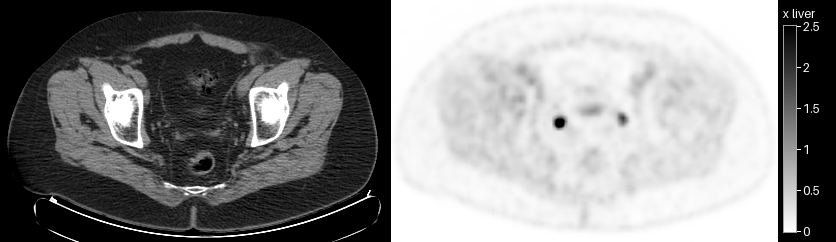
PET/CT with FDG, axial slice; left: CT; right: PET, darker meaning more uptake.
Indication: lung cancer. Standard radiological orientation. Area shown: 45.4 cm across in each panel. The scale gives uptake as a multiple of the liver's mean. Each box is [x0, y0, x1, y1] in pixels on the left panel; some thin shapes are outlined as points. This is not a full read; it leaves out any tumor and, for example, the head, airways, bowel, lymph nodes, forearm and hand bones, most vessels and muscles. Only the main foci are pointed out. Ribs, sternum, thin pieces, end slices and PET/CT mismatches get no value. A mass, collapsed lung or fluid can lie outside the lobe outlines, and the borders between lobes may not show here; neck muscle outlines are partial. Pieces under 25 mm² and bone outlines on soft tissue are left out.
Pelvis.
Anatomy and uptake:
Left external iliac or femoral artery: [251, 66, 263, 77]
Right external iliac or femoral artery: [123, 65, 132, 74]
Left external iliac or femoral vein: [237, 73, 254, 96]
Right external iliac or femoral vein: [132, 71, 146, 86]
Left gluteus maximus: outline 322,140 325,143 324,158 316,170 234,199 220,202 213,200 214,194 225,189 246,170; mean uptake 0.3 times the liver's
Right gluteus maximus: outline 61,135 114,153 144,169 173,194 174,200 171,203 161,202 115,178 66,160 59,151; mean uptake 0.4 times the liver's
Left gluteus medius: [286, 87, 338, 147]; mean uptake 0.3 times the liver's
Right gluteus medius: [48, 86, 93, 142]; mean uptake 0.4 times the liver's
Left gluteus minimus: outline 305,84 313,87 307,110 289,134 280,139; mean uptake 0.3 times the liver's
Right gluteus minimus: outline 82,87 86,88 93,104 104,118 109,134 102,131 82,109; mean uptake 0.4 times the liver's
Left iliopsoas: [256, 61, 301, 86]; mean uptake 0.3 times the liver's
Right iliopsoas: [90, 63, 133, 90]; mean uptake 0.5 times the liver's
Left ilium and acetabulum: [250, 82, 288, 146]; mean uptake 0.3 times the liver's
Right ilium and acetabulum: [102, 83, 142, 147]; mean uptake 0.5 times the liver's
Sacrum: outline 164,183 184,188 210,188 220,184 224,186 208,189 204,194 201,192 190,192 186,194 183,190 166,187
Further areas of uptake in the abdomen or pelvis: [164, 118, 173, 127]; peak above 2.5 times the liver's mean, the top of the scale.